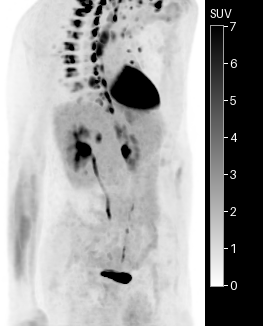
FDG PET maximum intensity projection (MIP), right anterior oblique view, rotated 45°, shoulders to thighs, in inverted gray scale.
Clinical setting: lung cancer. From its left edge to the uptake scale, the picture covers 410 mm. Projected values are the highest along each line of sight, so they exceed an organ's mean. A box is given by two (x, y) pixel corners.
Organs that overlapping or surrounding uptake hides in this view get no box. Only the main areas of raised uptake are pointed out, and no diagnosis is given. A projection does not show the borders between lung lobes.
Visible uptake, head to foot:
Heart: (93, 55)-(161, 114); peak above the display maximum of SUV 7
Liver: (52, 98)-(166, 194); around SUV 2.1 as projected
Left kidney: (111, 117)-(146, 176); peak above the display maximum of SUV 7
Right kidney: (59, 116)-(103, 177); peak above the display maximum of SUV 7
Bladder: (98, 266)-(134, 285); peak above the display maximum of SUV 7
A focus of increased uptake lies in the chest, left of the midline, at (149, 0)-(163, 13); peak above the display maximum of SUV 7. Focal uptake in the chest, left of the midline, at (92, 0)-(106, 15): peak above the display maximum of SUV 7. A focus of increased uptake lies in the chest, left of the midline, at (89, 52)-(97, 63); peak above the display maximum of SUV 7. A focus of increased uptake lies in the chest, right of the midline, at (63, 41)-(77, 51); peak above the display maximum of SUV 7. A focus of increased uptake lies in the chest, right of the midline, at (72, 0)-(95, 17); peak above the display maximum of SUV 7. Focal uptake in the chest, near the midline, at (112, 0)-(124, 22): peak above the display maximum of SUV 7.
Further areas of uptake project over the abdomen or pelvis at (105, 197)-(111, 219); peak above the display maximum of SUV 7.